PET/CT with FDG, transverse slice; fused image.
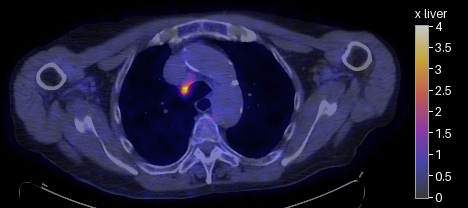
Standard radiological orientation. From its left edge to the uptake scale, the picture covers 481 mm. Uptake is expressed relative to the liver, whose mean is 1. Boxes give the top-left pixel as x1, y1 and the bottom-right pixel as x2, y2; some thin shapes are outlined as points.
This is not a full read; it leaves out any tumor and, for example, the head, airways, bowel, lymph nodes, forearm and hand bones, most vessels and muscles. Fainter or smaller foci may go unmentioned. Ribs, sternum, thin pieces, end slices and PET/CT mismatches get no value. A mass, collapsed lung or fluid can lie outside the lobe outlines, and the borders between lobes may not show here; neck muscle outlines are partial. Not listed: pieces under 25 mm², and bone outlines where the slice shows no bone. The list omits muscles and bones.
Thoracic level.
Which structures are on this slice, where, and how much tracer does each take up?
Left lower lobe: x1=227 y1=133 x2=270 y2=157. Left upper lobe x1=222 y1=43 x2=293 y2=148: mean uptake 0.2 times the liver's. The right upper lobe is at x1=119 y1=46 x2=195 y2=164, mean uptake 0.3 times the liver's. Aorta, x1=186 y1=44 x2=243 y2=126, mean uptake 0.6 times the liver's.
There is a focus of increased uptake in the chest, right of the midline, next to the right upper lobe (peak uptake 3.8 times the liver's mean), at x1=180 y1=80 x2=193 y2=96.